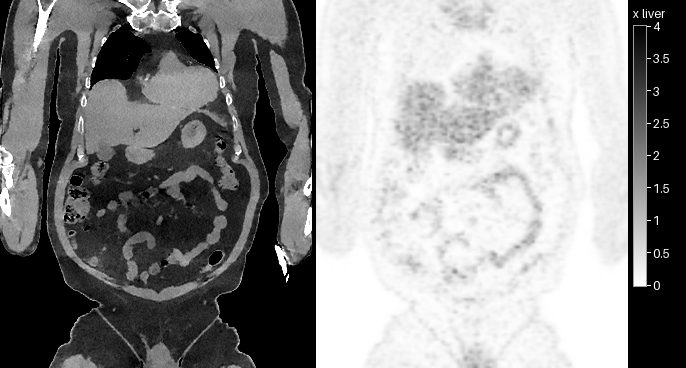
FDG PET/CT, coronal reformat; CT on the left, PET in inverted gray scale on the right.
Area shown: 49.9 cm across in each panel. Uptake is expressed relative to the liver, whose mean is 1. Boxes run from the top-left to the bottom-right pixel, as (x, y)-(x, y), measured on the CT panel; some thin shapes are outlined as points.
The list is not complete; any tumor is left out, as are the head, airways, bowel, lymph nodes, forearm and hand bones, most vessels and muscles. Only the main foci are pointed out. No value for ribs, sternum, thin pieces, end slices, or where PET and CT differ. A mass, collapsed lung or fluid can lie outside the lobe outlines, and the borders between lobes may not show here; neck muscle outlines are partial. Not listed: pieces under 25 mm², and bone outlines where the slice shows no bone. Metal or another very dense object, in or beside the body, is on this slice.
The plane lies in the front part of the trunk.
On this slice:
- Gallbladder: (96, 151)-(113, 159)
- Liver: (84, 79)-(190, 155); here 1.0 times the whole liver's mean
- Middle lobe of the right lung: (91, 53)-(137, 83); about 0.2 x liver
- Upper lobe of the left lung: (175, 29)-(215, 68); about 0.2 x liver
- Upper lobe of the right lung: (99, 28)-(148, 60); about 0.2 x liver
- Stomach with its contents: (182, 119)-(205, 147) and (126, 144)-(154, 163); about 0.8 x liver
- Heart muscle: (180, 65)-(217, 103); about 0.7 x liver
- Left ventricle: (190, 71)-(212, 97); about 1.0 x liver
- Right ventricle: (143, 51)-(201, 108); about 0.9 x liver
- Left clavicle: (164, 0)-(181, 12)
- Right clavicle: (119, 0)-(148, 12); about 0.6 x liver
- Right humerus: outline (37, 0) (55, 0) (48, 11) (43, 34) (33, 55) (30, 55) (30, 46) (34, 40) (39, 12) and (0, 144)-(11, 163); about 0.3 x liver
- Sternum: (140, 9)-(170, 30)
- Right ribs: (127, 13)-(140, 30) and (101, 38)-(105, 45) and (92, 56)-(95, 67) and (85, 78)-(89, 87) and (80, 95)-(85, 105) and (77, 116)-(82, 130)
- Left ribs: (171, 14)-(179, 28) and (204, 39)-(209, 48) and (214, 59)-(217, 68) and (220, 76)-(224, 87) and (226, 94)-(231, 104) and (232, 116)-(236, 128)